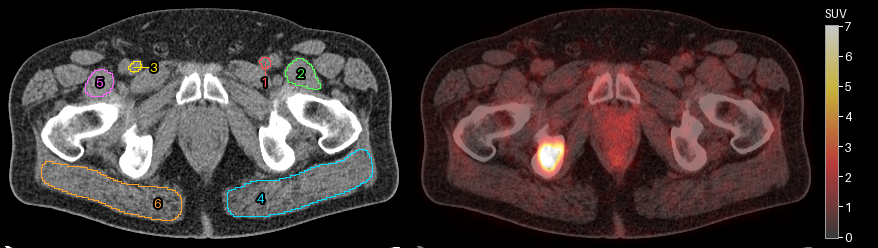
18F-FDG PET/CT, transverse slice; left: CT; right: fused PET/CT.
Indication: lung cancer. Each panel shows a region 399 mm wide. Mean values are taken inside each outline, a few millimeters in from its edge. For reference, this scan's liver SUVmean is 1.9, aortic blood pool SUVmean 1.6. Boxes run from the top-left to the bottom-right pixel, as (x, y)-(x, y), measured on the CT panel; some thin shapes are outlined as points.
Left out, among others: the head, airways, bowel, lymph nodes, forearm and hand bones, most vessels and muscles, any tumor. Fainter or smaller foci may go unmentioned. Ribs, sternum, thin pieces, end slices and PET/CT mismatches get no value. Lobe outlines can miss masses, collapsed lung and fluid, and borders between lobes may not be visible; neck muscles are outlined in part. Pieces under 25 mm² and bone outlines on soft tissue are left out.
Pelvis.
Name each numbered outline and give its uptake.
1: left femoral vein
2: left iliopsoas, SUVmean about 0.9
3: right femoral vein
4: left gluteus maximus, SUVmean about 0.6
5: right iliopsoas, SUVmean about 0.8
6: right gluteus maximus, SUVmean about 0.6
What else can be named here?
Left femoral artery: (271, 55)-(280, 65)
Right femoral artery: (119, 60)-(129, 71)
Left ischium: (259, 114)-(294, 171); SUVmean about 0.9
Left pubic bone: (203, 71)-(227, 104); SUVmean about 1.3
Right ischium: (119, 132)-(152, 177); overlapped by the focus
Right hip bone: (176, 72)-(199, 104); SUVmean about 1.5
Left femur: (284, 92)-(361, 153) and (272, 100)-(280, 115); SUVmean about 0.6
Right femur: (41, 101)-(119, 161); SUVmean about 0.7
A focus of increased uptake lies in the right ischium, at (126, 143)-(151, 170); peak over SUV 7, where the scale ends.